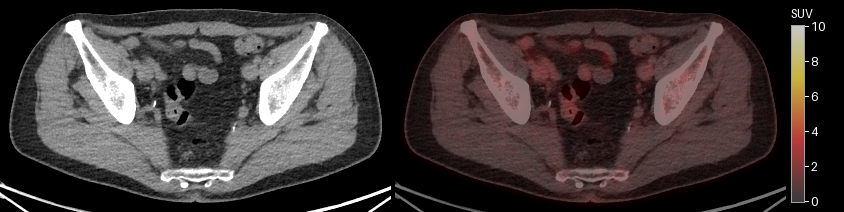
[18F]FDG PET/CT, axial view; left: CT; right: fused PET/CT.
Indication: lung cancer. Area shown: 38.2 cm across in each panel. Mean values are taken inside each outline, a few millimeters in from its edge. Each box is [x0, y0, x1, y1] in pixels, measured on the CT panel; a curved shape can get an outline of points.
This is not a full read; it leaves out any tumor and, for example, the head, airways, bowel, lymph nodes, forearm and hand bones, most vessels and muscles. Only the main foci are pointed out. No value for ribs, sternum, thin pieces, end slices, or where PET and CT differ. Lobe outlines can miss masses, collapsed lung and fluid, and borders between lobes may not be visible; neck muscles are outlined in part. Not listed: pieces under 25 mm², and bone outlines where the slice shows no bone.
Pelvic level.
Structures:
- Left external iliac artery: [253, 56, 259, 63]
- Right external iliac artery: [133, 60, 138, 67]
- Left external iliac vein: [242, 63, 256, 80]
- Right external iliac vein: [137, 64, 152, 81]
- Left gluteus maximus: [236, 116, 353, 185]; SUVmean 0.6
- Right gluteus maximus: [39, 110, 159, 186]; SUVmean 0.6
- Left gluteus medius: [289, 49, 352, 129]; SUVmean 0.7
- Right gluteus medius: [39, 48, 81, 119]; SUVmean 0.7
- Left gluteus minimus: outline 326,39 336,49 325,75 304,106 290,115 314,70 319,45; SUVmean 0.8
- Right gluteus minimus: outline 65,39 71,42 81,70 105,113 91,107 75,89 61,49; SUVmean 0.7
- Left iliopsoas: [258, 31, 310, 76]; SUVmean 0.7
- Right iliopsoas: [89, 35, 132, 77]; SUVmean 0.7
- Left ilium: outline 318,22 324,23 327,31 318,42 298,93 277,120 266,124 259,114 262,83 294,59 311,39; SUVmean 1.1
- Right ilium: outline 74,20 80,23 85,39 103,63 131,83 135,110 130,122 122,123 116,119 90,82 76,43 65,30 65,25; SUVmean 1.0
- Sacrum: [161, 169, 232, 187]; SUVmean 0.7